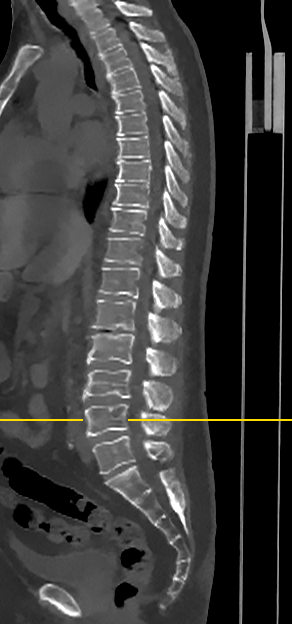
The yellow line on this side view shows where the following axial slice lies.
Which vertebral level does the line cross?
The line crosses the L4 vertebral body.
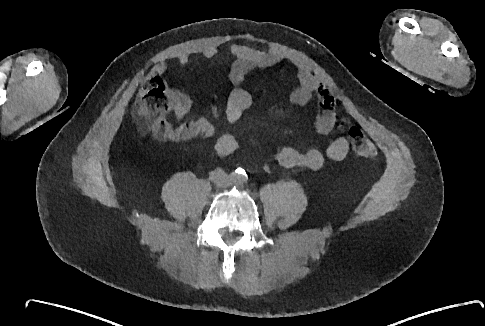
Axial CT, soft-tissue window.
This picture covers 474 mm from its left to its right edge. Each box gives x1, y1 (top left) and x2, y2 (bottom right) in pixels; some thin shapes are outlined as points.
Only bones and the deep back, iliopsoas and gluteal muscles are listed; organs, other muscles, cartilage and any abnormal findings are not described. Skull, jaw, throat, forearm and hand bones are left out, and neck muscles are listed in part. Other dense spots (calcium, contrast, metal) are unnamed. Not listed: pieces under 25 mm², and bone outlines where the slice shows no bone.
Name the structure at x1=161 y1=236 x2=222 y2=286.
Right deep back muscles.
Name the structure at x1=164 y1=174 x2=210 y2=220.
Right psoas.
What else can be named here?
Left deep back muscles: x1=237 y1=242 x2=308 y2=293
Left psoas: x1=261 y1=181 x2=303 y2=226
L4 vertebra: x1=196 y1=189 x2=271 y2=278